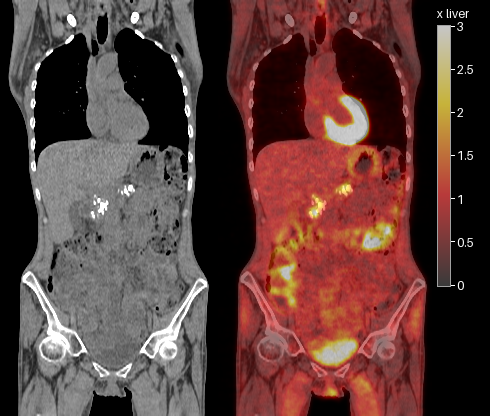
[18F]FDG PET/CT, coronal view; left: CT; right: fused PET/CT.
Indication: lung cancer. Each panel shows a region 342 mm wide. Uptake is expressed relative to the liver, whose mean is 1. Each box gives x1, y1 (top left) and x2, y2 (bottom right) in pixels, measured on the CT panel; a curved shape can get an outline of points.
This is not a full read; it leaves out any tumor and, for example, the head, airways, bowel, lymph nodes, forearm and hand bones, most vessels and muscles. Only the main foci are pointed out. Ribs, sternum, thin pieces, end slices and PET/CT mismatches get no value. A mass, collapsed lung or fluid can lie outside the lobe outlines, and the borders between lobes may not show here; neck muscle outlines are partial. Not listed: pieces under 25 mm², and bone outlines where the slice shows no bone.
The plane lies in the middle of the trunk.
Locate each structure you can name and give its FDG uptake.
Outlined structures:
- Urinary bladder: x1=93 y1=341 x2=139 y2=366; peak above 3 times the liver's mean, the top of the scale
- Gallbladder: x1=69 y1=202 x2=81 y2=228; mean uptake 1.3 times the liver's
- Liver: x1=37 y1=139 x2=143 y2=243; here 1.0 times the whole liver's mean
- Left lower lobe: x1=140 y1=111 x2=187 y2=153; mean uptake 0.3 times the liver's
- Right lower lobe: x1=35 y1=124 x2=90 y2=158; mean uptake 0.2 times the liver's
- Right middle lobe: x1=34 y1=97 x2=87 y2=132; mean uptake 0.3 times the liver's
- Left upper lobe: x1=115 y1=30 x2=183 y2=125; mean uptake 0.3 times the liver's
- Right upper lobe: x1=35 y1=36 x2=87 y2=106; mean uptake 0.3 times the liver's
- Stomach: x1=129 y1=146 x2=165 y2=207; mean uptake 1.0 times the liver's
- Myocardium: outline 127,103 139,105 148,118 149,128 144,138 139,138 138,140 117,138 110,128 112,122 118,132 127,137 138,137 143,132 145,124 140,112 131,106 127,106; peak above 3 times the liver's mean, the top of the scale
- Left atrium: x1=118 y1=103 x2=122 y2=110
- Right atrium: x1=86 y1=101 x2=108 y2=134; mean uptake 0.8 times the liver's
- Left ventricle: x1=112 y1=107 x2=144 y2=136; above 3 times the liver's mean, the top of the scale
- Aorta: x1=96 y1=54 x2=117 y2=83 and x1=97 y1=88 x2=114 y2=108; mean uptake 0.7 times the liver's
- Left iliac artery: x1=149 y1=313 x2=151 y2=319
- Right iliac artery: x1=71 y1=311 x2=73 y2=319
- Left external iliac vein: x1=144 y1=319 x2=151 y2=329
- Right external iliac vein: x1=73 y1=315 x2=78 y2=327
- Pulmonary artery: x1=104 y1=73 x2=122 y2=89; mean uptake 0.8 times the liver's
- Left gluteus medius: x1=194 y1=302 x2=203 y2=331; mean uptake 1.4 times the liver's
- Right gluteus medius: x1=21 y1=302 x2=31 y2=333; mean uptake 1.2 times the liver's
- Left gluteus minimus: x1=184 y1=300 x2=197 y2=336; mean uptake 0.9 times the liver's
- Right gluteus minimus: x1=29 y1=289 x2=42 y2=333; mean uptake 0.7 times the liver's
- Left iliopsoas: outline 187,294 186,299 179,305 178,310 167,325 162,329 154,329 155,317 162,317 168,311 171,311 and x1=166 y1=354 x2=183 y2=378; mean uptake 0.6 times the liver's
- Right iliopsoas: x1=51 y1=304 x2=72 y2=327 and x1=41 y1=365 x2=57 y2=376; mean uptake 0.7 times the liver's
- Left hip bone around the acetabulum: outline 199,277 204,279 206,284 204,288 193,296 183,318 179,322 176,336 165,340 153,357 149,357 145,353 138,353 149,338 149,335 165,330 168,327; mean uptake 0.7 times the liver's
- Left pubic bone: x1=114 y1=362 x2=131 y2=378; mean uptake 0.8 times the liver's
- Right hip bone around the acetabulum: outline 27,272 33,274 59,325 68,330 73,330 78,335 87,353 71,355 59,340 48,334 46,311 41,306 34,289 30,288 22,280 23,275; mean uptake 0.7 times the liver's
- Right pubic bone: x1=91 y1=362 x2=109 y2=376
- Left clavicle: x1=131 y1=13 x2=137 y2=23
- Right clavicle: x1=68 y1=15 x2=75 y2=25
- Left femur: x1=159 y1=341 x2=176 y2=359; mean uptake 0.5 times the liver's
- Right femur: x1=39 y1=335 x2=65 y2=363; mean uptake 0.5 times the liver's
- Right ribs: x1=65 y1=36 x2=73 y2=44 and x1=46 y1=51 x2=52 y2=55 and x1=35 y1=64 x2=39 y2=70 and x1=32 y1=81 x2=35 y2=91 and x1=30 y1=99 x2=34 y2=108 and x1=30 y1=118 x2=34 y2=128 and x1=32 y1=139 x2=34 y2=149 and x1=32 y1=161 x2=34 y2=170 and x1=36 y1=189 x2=40 y2=200
- Left ribs: x1=135 y1=32 x2=143 y2=38 and x1=154 y1=41 x2=161 y2=48 and x1=171 y1=56 x2=176 y2=63 and x1=177 y1=71 x2=181 y2=78 and x1=182 y1=86 x2=186 y2=96 and x1=184 y1=107 x2=189 y2=117 and x1=187 y1=126 x2=192 y2=138 and x1=188 y1=152 x2=191 y2=162 and x1=187 y1=178 x2=191 y2=190
Focal uptake in the region below the hip bones, near the midline, at x1=112 y1=390 x2=115 y2=394: peak uptake 2.2 times the liver's mean.
Further areas of uptake in the abdomen or pelvis: x1=144 y1=223 x2=173 y2=248, x1=59 y1=262 x2=76 y2=286, x1=66 y1=289 x2=76 y2=304, x1=92 y1=208 x2=99 y2=216, x1=122 y1=186 x2=129 y2=190 and x1=99 y1=201 x2=102 y2=207; highest among them: peak above 3 times the liver's mean, the top of the scale.